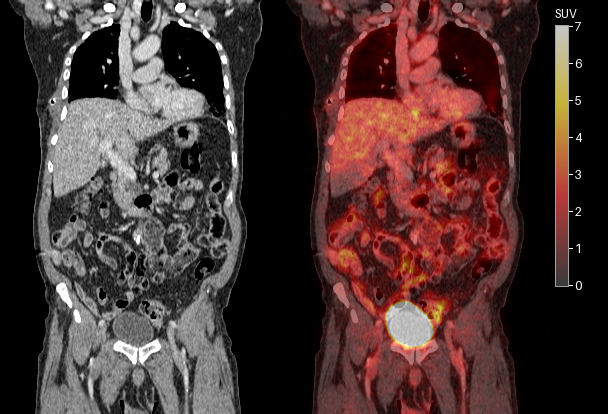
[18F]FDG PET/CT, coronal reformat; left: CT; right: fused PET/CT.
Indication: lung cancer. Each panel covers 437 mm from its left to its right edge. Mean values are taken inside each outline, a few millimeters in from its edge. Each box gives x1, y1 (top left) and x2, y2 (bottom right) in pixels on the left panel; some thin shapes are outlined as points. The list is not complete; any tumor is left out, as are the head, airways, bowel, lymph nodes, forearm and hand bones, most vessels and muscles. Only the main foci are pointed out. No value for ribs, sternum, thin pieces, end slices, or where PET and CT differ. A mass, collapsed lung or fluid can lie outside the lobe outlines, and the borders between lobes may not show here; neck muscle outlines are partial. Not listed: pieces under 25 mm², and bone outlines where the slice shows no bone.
The plane lies in the middle of the trunk.
The bladder is at x1=113 y1=311 x2=152 y2=346, peak above the display maximum of SUV 7. Liver, x1=53 y1=97 x2=170 y2=196, mean SUV 2.6. Lower lobe of the right lung at x1=102 y1=96 x2=115 y2=98. The middle lobe of the right lung is at x1=68 y1=77 x2=118 y2=100, mean SUV 0.8, well below the liver. The upper lobe of the left lung is at x1=162 y1=22 x2=224 y2=104 and x1=218 y1=105 x2=221 y2=108, mean SUV 0.7, well below the liver. Upper lobe of the right lung, x1=70 y1=24 x2=118 y2=78, mean SUV 0.9, well below the liver. Pancreas, x1=112 y1=172 x2=137 y2=207 and x1=152 y1=154 x2=168 y2=175, mean SUV 2.1, below the liver. Stomach with its contents x1=173 y1=124 x2=198 y2=147: mean SUV 1.7, below the liver. Right lobe of the thyroid, x1=132 y1=0 x2=140 y2=14, mean SUV 1.6, below the liver. Heart muscle outline 173,86 192,88 203,97 203,110 198,117 174,121 173,119 166,119 162,115 161,111 168,114 184,114 185,112 193,111 196,106 196,99 192,95 184,91 170,91: mean SUV 1.8, below the liver. Left atrium, x1=140 y1=84 x2=168 y2=108, mean SUV 2.3, similar to the liver. Right atrium, x1=124 y1=92 x2=143 y2=108, mean SUV 2.6, similar to the liver. Left ventricle, x1=162 y1=92 x2=195 y2=113, mean SUV 2.7, similar to the liver. The aorta is at x1=133 y1=36 x2=159 y2=61 and x1=133 y1=225 x2=139 y2=241, mean SUV 2.4, similar to the liver. Left external iliac or femoral artery at x1=169 y1=320 x2=175 y2=327. Right external iliac or femoral artery: x1=98 y1=318 x2=104 y2=325. Left external iliac or femoral vein: x1=166 y1=324 x2=177 y2=353. Right external iliac or femoral vein: x1=99 y1=324 x2=106 y2=340. The portal or splenic vein is at outline 103,139 112,140 112,151 134,170 135,179 131,179 123,171 119,171 110,164 107,155 99,149 99,142 and x1=152 y1=170 x2=158 y2=179, mean SUV 2.1, below the liver. Pulmonary artery, x1=132 y1=58 x2=161 y2=81, mean SUV 2.2, below the liver. The left iliopsoas muscle is at x1=178 y1=292 x2=204 y2=355, mean SUV 1.1. Right iliopsoas muscle, x1=70 y1=300 x2=96 y2=362, mean SUV 1.1. Left pubis x1=138 y1=339 x2=159 y2=362: mean SUV 2.0. Right pubis x1=114 y1=341 x2=135 y2=362: mean SUV 2.3. Right iliac bone, x1=56 y1=283 x2=71 y2=306 and x1=74 y1=311 x2=78 y2=321, mean SUV 1.5. Left clavicle at x1=175 y1=2 x2=184 y2=12. The right clavicle is at x1=104 y1=4 x2=114 y2=12. Right humerus: x1=46 y1=0 x2=51 y2=8. Right ribs: x1=101 y1=21 x2=111 y2=27 and x1=82 y1=32 x2=89 y2=38 and x1=70 y1=47 x2=75 y2=53 and x1=65 y1=58 x2=70 y2=65 and x1=63 y1=69 x2=68 y2=80 and x1=62 y1=88 x2=66 y2=98 and x1=60 y1=107 x2=65 y2=119 and x1=51 y1=135 x2=56 y2=143 and x1=48 y1=161 x2=51 y2=171. Left ribs at x1=179 y1=21 x2=190 y2=27 and x1=203 y1=32 x2=209 y2=38 and x1=215 y1=43 x2=221 y2=50 and x1=221 y1=56 x2=226 y2=63 and x1=224 y1=77 x2=228 y2=89 and x1=225 y1=96 x2=228 y2=108 and x1=227 y1=122 x2=232 y2=134 and x1=232 y1=152 x2=235 y2=166 and x1=227 y1=191 x2=231 y2=199.
On PET there is increased uptake at x1=108 y1=302 x2=156 y2=349, in or next to the bladder (peak above the display maximum of SUV 7).
Further areas of uptake in the abdomen or pelvis: x1=155 y1=302 x2=165 y2=321; SUV up to 5.3 here.